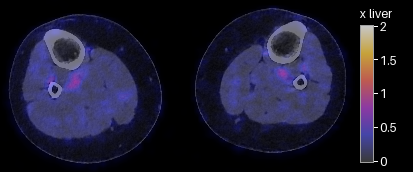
FDG PET/CT, transverse slice; PET fused with CT.
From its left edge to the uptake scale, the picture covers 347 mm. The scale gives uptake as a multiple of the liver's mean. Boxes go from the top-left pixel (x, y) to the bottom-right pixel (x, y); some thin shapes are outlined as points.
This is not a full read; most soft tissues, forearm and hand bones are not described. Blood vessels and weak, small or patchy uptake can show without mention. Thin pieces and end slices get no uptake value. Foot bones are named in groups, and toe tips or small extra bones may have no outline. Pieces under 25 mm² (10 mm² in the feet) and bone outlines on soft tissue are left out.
The slice passes through the lower legs.
Outlined structures:
- Left fibula: (294, 74) to (306, 88)
- Right fibula: (48, 81) to (61, 97)
- Left tibia: (268, 20) to (306, 64); about 0.1 x liver
- Right tibia: (43, 28) to (84, 70); about 0.1 x liver